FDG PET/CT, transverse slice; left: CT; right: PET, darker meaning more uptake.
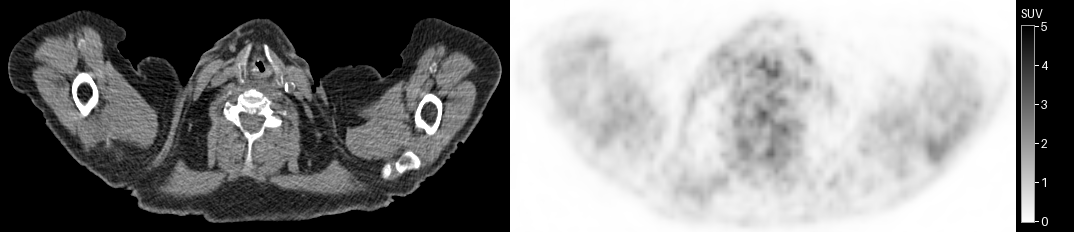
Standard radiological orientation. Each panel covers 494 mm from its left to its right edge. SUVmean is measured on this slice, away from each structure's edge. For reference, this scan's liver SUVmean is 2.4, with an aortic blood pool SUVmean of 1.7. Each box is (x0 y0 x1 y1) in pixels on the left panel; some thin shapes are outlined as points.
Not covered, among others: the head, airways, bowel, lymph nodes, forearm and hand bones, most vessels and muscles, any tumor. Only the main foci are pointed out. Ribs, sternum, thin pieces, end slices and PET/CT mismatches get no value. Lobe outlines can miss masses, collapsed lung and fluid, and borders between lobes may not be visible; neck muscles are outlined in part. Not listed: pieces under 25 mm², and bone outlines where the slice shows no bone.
Level of the middle cervical spine.
Left deep back muscles (part), (255 139 282 171), SUVmean 2.0. The right deep back muscles (part) are at (218 136 239 166), SUVmean 1.7. Left clavicle: (383 166 389 176). Left humerus (415 94 441 135): SUVmean 1.1. Right humerus, (72 73 97 116), SUVmean 0.7. The left scapula is at (396 152 419 172). Cervical vertebrae (parts of three levels), (243 90 262 97) and outline 240,95 249,104 268,99 268,108 273,112 271,121 279,124 265,126 261,134 249,140 245,133 261,132 266,116 238,111 239,126 226,117 226,102 234,107 and (272 118 281 123), SUVmean 1.9.